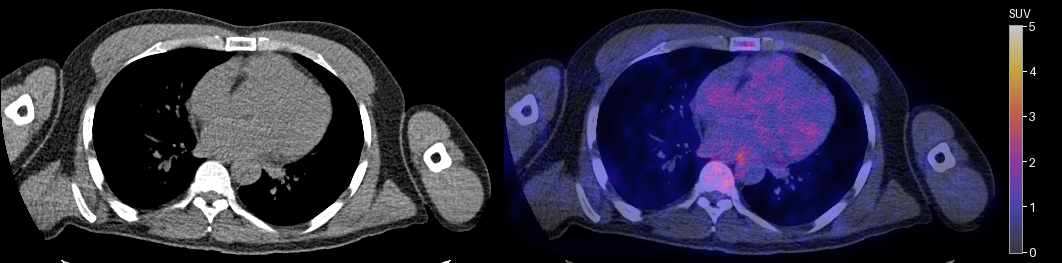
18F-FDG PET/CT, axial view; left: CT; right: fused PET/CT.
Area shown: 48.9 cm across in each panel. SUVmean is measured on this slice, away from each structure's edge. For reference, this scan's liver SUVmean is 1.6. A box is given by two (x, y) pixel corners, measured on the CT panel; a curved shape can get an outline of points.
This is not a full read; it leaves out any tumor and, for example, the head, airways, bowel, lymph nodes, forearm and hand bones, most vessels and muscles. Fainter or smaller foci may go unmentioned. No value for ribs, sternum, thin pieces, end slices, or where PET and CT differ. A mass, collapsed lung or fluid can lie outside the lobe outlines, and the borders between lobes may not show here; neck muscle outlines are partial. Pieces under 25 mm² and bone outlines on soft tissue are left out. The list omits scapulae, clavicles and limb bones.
Thoracic level.
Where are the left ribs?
At (314, 54)-(337, 76) and (360, 108)-(370, 146) and (349, 163)-(365, 195) and (228, 192)-(268, 227) and outline (334, 204) (339, 204) (339, 207) (330, 218) (314, 229) (303, 232) (311, 226) (312, 219).
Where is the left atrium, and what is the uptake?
At (203, 119)-(276, 153); SUVmean 1.3, below the liver.
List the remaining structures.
Left ventricle: (251, 93)-(320, 147); SUVmean 1.3, below the liver
Right middle lobe: (95, 48)-(230, 132); SUVmean 0.5, well below the liver
Left lower lobe: (238, 162)-(353, 224); SUVmean 0.6, well below the liver
Left deep back muscles: (215, 213)-(256, 239); SUVmean 0.6
Sternum: (225, 37)-(256, 50)
Myocardium: outline (303, 82) (313, 83) (327, 94) (331, 102) (330, 126) (310, 152) (296, 159) (286, 159) (278, 155) (278, 148) (297, 147) (314, 133) (321, 116) (320, 102) (311, 92) (298, 93) (279, 104) (264, 101) (261, 94); SUVmean 1.2, below the liver
Vertebrae (parts of two levels): (193, 162)-(231, 195) and (216, 201)-(226, 204) and (193, 202)-(226, 221); SUVmean 1.7
Right deep back muscles: (166, 208)-(205, 233); SUVmean 0.4
Right atrium: (191, 67)-(231, 121); SUVmean 1.4, similar to the liver
Right ribs: (126, 42)-(165, 64) and (84, 108)-(93, 149) and (89, 160)-(102, 189) and (171, 186)-(195, 208) and (112, 202)-(137, 219)
Left upper lobe: (295, 54)-(362, 172); SUVmean 0.3, well below the liver
Aorta: (231, 157)-(260, 184) and (232, 90)-(250, 113); SUVmean 1.2, below the liver
Right lower lobe: (92, 114)-(202, 209); SUVmean 0.7, below the liver
Right ventricle: (228, 56)-(307, 93); SUVmean 1.2, below the liver